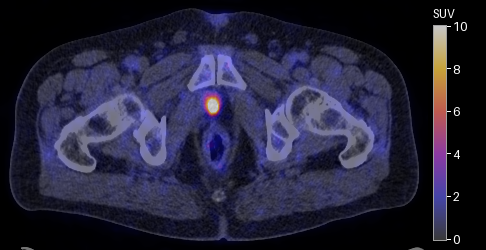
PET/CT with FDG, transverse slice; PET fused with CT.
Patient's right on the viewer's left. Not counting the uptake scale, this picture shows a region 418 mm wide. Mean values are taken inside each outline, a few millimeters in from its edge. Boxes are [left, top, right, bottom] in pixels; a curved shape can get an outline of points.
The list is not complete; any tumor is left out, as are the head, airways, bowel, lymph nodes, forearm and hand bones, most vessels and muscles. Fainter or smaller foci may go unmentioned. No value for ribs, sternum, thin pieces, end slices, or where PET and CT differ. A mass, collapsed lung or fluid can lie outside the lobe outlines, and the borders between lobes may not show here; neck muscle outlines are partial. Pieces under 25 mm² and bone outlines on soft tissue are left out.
Pelvic level.
[{"structure": "left femoral artery", "location": "[299, 52, 308, 62]"}, {"structure": "right femoral artery", "location": "[125, 55, 136, 65]"}, {"structure": "left femoral vein", "location": "[283, 55, 295, 67]"}, {"structure": "right femoral vein", "location": "[135, 58, 147, 68]"}, {"structure": "left gluteus maximus", "location": "[237, 160, 384, 219]", "uptake": "SUVmean 0.6"}, {"structure": "right gluteus maximus", "location": "[46, 169, 199, 217]", "uptake": "SUVmean 0.6"}, {"structure": "left iliopsoas", "location": "[309, 57, 350, 102]", "uptake": "SUVmean 0.8"}, {"structure": "right iliopsoas", "location": "[85, 63, 121, 99]", "uptake": "SUVmean 0.9"}, {"structure": "left acetabulum and ischium", "location": "[265, 108, 299, 160]", "uptake": "SUVmean 1.1"}, {"structure": "left pubic bone", "location": "[217, 54, 245, 90]", "uptake": "SUVmean 1.4"}, {"structure": "right ischium", "location": "[134, 115, 165, 165]", "uptake": "SUVmean 1.1"}, {"structure": "right pubic bone", "location": "[188, 54, 215, 90]", "uptake": "SUVmean 1.7"}, {"structure": "coccyx or lowest sacrum", "location": "[212, 191, 222, 201]"}, {"structure": "left femur", "location": "[285, 85, 374, 167]", "uptake": "SUVmean 0.7"}, {"structure": "right femur", "location": "[54, 93, 145, 171]", "uptake": "SUVmean 0.6"}]
There is also increased uptake at [204, 94, 220, 115] (peak above SUV 10, the top of the scale).